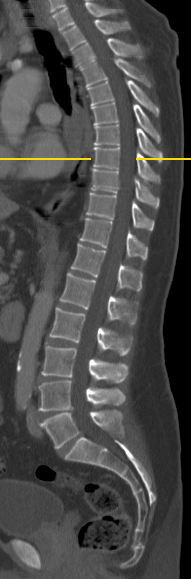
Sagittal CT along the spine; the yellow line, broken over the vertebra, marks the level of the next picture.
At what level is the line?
The line runs through the body of T8.
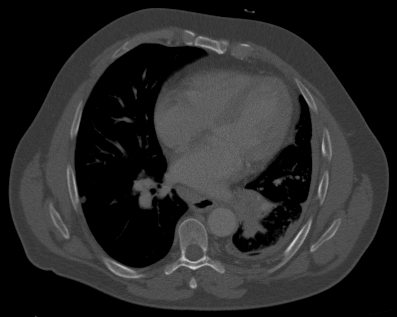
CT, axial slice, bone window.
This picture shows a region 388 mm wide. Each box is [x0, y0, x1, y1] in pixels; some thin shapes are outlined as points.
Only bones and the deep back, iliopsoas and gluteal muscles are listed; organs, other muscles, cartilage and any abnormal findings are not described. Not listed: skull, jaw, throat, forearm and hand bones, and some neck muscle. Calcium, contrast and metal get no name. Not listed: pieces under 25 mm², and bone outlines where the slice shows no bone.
Part of T7: [189, 278, 196, 288]. T8 vertebra at [179, 218, 207, 253] and [165, 255, 224, 274]. The left 5th rib is at [296, 78, 315, 108]. Left 6th rib: [322, 127, 332, 159]. Left 7th rib at [319, 170, 328, 202]. Left 8th rib: outline 309,218 312,218 310,228 295,253 278,268 269,271 283,262 288,253 286,250. Right 5th rib: [114, 43, 128, 55]. The right 6th rib is at [71, 101, 81, 136]. The right 7th rib is at [66, 164, 78, 206]. Right 8th rib at [102, 257, 141, 277]. Sternum at [193, 36, 221, 53]. Left scapula: [311, 219, 339, 250]. The right scapula is at [50, 207, 68, 237]. Left deep back muscles at [199, 269, 238, 289]. Right deep back muscles at [151, 269, 188, 289].